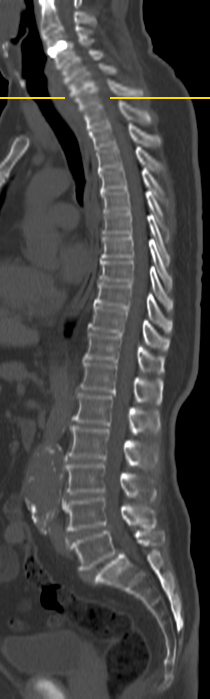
Sagittal CT along the spine; the yellow line, broken over the vertebra, marks the level of the next picture.
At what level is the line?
Level: C7.
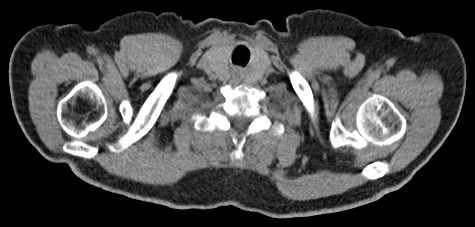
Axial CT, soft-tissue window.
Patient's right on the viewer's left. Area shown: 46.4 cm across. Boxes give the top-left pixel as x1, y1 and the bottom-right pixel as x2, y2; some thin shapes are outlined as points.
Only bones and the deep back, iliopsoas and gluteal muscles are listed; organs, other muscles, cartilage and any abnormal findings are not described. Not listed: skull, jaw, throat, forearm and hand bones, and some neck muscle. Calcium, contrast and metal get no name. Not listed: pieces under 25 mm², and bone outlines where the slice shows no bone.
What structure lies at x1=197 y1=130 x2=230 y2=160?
Right deep back muscles (part).
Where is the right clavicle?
Outline 172,72 176,73 175,81 150,127 126,146 111,149 109,146 118,142 162,79.
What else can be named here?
Left scapula: x1=330 y1=119 x2=370 y2=148 and x1=363 y1=162 x2=388 y2=178
Left deep back muscles (part): x1=246 y1=134 x2=273 y2=166
C7 vertebra: x1=220 y1=87 x2=264 y2=114 and outline 265,117 268,120 267,128 257,129 246,134 241,147 242,157 231,157 232,152 237,149 232,137 236,138 239,143 248,131 249,126 254,121 262,123 266,120 and x1=217 y1=123 x2=228 y2=128
Left clavicle: x1=290 y1=71 x2=313 y2=115
Left humerus: x1=356 y1=95 x2=405 y2=146
Part of T1: x1=195 y1=114 x2=228 y2=129 and x1=272 y1=124 x2=282 y2=134 and x1=255 y1=118 x2=265 y2=122
Right humerus: x1=57 y1=80 x2=107 y2=137
Right scapula: x1=64 y1=138 x2=96 y2=157 and x1=121 y1=102 x2=132 y2=129